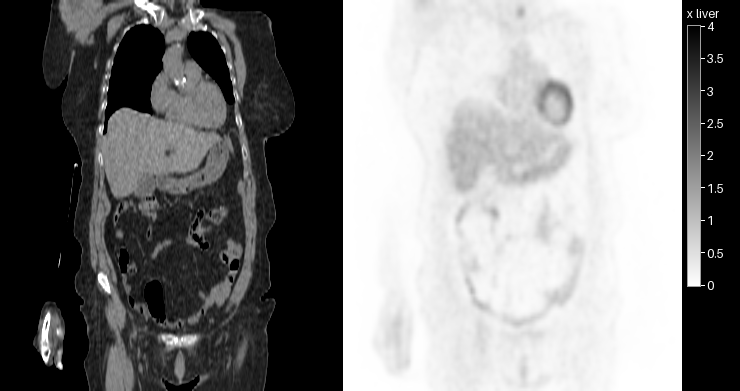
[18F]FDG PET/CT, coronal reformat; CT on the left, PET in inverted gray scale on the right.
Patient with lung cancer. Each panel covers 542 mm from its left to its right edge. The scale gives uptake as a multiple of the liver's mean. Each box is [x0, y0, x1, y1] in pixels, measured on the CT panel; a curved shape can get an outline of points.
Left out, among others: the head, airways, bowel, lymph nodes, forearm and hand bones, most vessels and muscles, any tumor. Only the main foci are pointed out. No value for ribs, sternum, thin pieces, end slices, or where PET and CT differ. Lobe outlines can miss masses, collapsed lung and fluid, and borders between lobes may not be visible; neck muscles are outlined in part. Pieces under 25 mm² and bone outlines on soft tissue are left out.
The plane lies in the front part of the trunk.
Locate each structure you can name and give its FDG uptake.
On this slice:
Gallbladder: [134, 172, 154, 196]; about 0.5 x liver
Liver: [102, 106, 220, 196]; mean uptake on this slice 1.0 times the whole liver's mean
Lower lobe of the right lung: outline 119,94 129,94 130,97 137,97 143,103 147,103 151,112 138,112 137,108 131,108 130,105 120,105 119,108 115,108 114,112 107,116 106,130 104,130 108,100 111,97 118,97
Middle lobe of the right lung: [108, 69, 156, 105]; about 0.2 x liver
Upper lobe of the left lung: [187, 31, 233, 102]; about 0.2 x liver
Upper lobe of the right lung: [113, 25, 163, 71]; about 0.2 x liver
Stomach with its contents: [165, 141, 227, 193]; about 0.7 x liver
Heart muscle: [190, 81, 227, 127]; about 1.6 x liver
Right atrium: [149, 72, 175, 115]; about 0.7 x liver
Left ventricle: [201, 91, 222, 124]; about 0.9 x liver
Right ventricle: [168, 75, 205, 127]; about 0.7 x liver
Aorta: [163, 47, 183, 87]; about 0.7 x liver
Right femoral artery: [133, 332, 136, 337]
Portal or splenic vein: [167, 147, 170, 149]
Pulmonary artery: [185, 63, 200, 74]; about 0.7 x liver
Right iliopsoas muscle: [111, 294, 125, 327]
Left pubic bone near the pubic tubercle: [179, 335, 195, 343]
Right iliac bone: [98, 272, 109, 293]
Right pubic bone near the pubic tubercle: [163, 335, 177, 343]
Left clavicle: [190, 13, 202, 24]
Right clavicle: [135, 0, 163, 21]
Right ribs: [137, 16, 146, 24] and [124, 28, 128, 33] and [114, 44, 118, 49] and [108, 59, 112, 65] and [105, 75, 109, 77] and [103, 84, 107, 93] and [102, 100, 106, 108] and [100, 122, 103, 134] and [99, 153, 102, 165]
Left ribs: [212, 31, 216, 37] and [222, 47, 225, 52] and [228, 63, 230, 68] and [231, 75, 235, 83] and [234, 91, 238, 99] and [236, 116, 241, 127] and [242, 147, 246, 159]